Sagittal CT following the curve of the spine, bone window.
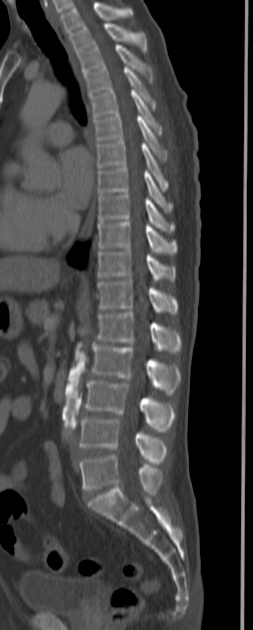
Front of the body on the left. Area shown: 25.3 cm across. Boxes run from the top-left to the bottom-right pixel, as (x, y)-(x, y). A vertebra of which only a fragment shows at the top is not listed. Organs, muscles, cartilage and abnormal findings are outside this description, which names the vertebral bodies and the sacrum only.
C7: (56, 0)-(71, 8) (only partly shown). T1: (63, 10)-(80, 29). T2: (71, 30)-(92, 50). T3: (80, 50)-(102, 71). T4 at (86, 70)-(110, 92). The T5 vertebra is at (92, 93)-(116, 116). T6 at (95, 117)-(121, 140). The T7 vertebra is at (97, 142)-(126, 167). The T8 vertebra is at (98, 169)-(127, 191). The T9 vertebra is at (100, 196)-(129, 218). T10 at (100, 222)-(129, 245). T11: (98, 252)-(130, 275). T12: (100, 282)-(132, 308). L1 at (99, 312)-(133, 340). L2: (92, 342)-(132, 380). The L3 vertebra is at (87, 382)-(126, 412). L4: (81, 419)-(118, 446). L5 at (80, 456)-(118, 488). Sacrum and coccyx: (88, 483)-(188, 617).